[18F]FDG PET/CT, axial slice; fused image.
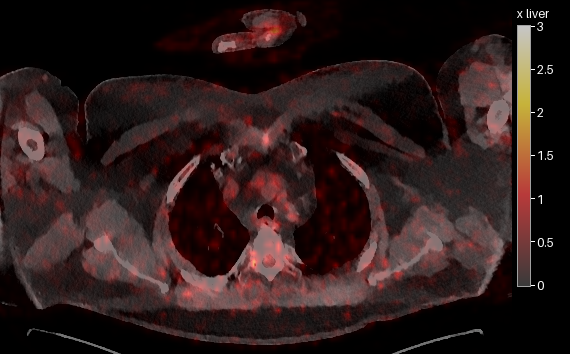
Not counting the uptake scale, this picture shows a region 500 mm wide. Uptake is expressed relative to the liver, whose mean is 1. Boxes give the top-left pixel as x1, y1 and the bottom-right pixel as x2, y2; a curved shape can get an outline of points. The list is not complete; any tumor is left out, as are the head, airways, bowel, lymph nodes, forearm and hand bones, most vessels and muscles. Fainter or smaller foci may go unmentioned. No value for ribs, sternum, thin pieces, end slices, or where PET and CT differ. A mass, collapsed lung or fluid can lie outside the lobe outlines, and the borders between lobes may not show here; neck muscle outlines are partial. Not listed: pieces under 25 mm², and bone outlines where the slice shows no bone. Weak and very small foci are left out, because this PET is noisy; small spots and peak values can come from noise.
The slice passes through the chest.
Left upper lobe, x1=295 y1=157 x2=370 y2=271, mean uptake 0.2 times the liver's. The right upper lobe is at x1=167 y1=165 x2=248 y2=276, mean uptake 0.2 times the liver's. Left deep back muscles x1=274 y1=275 x2=307 y2=302: mean uptake 0.3 times the liver's. The right deep back muscles are at x1=232 y1=275 x2=267 y2=303, mean uptake 0.5 times the liver's. Left humerus, x1=488 y1=99 x2=509 y2=128, mean uptake 0.2 times the liver's. Right humerus x1=17 y1=125 x2=43 y2=159: mean uptake 0.3 times the liver's. Left scapula: outline 431,234 440,238 443,243 441,250 430,250 409,267 393,271 371,284 371,275 380,274 417,257 427,245. Right scapula: outline 103,235 108,237 115,253 124,263 140,274 165,283 166,291 163,293 151,280 127,270 109,251 96,250 93,243. Vertebra, x1=238 y1=231 x2=298 y2=282, mean uptake 0.5 times the liver's. The right ribs are at outline 200,153 202,157 199,162 169,199 167,190 175,175 and x1=230 y1=246 x2=250 y2=272 and x1=178 y1=269 x2=226 y2=288. The left ribs are at outline 334,150 344,153 346,157 364,170 367,183 352,172 335,154 and x1=360 y1=240 x2=376 y2=269 and x1=288 y1=247 x2=301 y2=262.